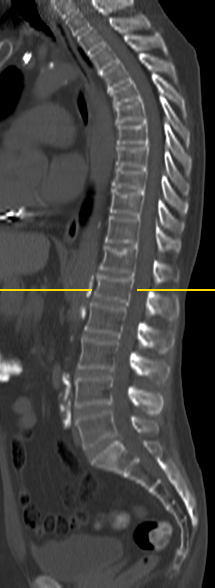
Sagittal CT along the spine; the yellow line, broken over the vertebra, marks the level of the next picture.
The line runs through the body of L1.
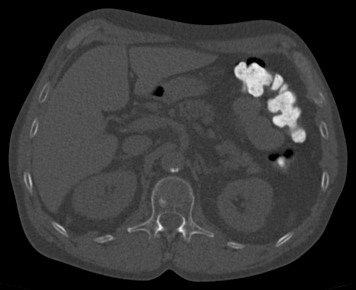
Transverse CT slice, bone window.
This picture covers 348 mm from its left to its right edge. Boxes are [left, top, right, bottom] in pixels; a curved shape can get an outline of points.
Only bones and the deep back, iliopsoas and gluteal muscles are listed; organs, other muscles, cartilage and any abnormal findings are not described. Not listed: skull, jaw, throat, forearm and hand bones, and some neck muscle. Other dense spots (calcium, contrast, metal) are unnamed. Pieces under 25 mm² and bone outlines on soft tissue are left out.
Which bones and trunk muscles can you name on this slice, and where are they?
L1 vertebra at outline 165,176 178,176 191,186 194,195 191,218 199,227 211,232 212,237 195,232 185,240 184,235 176,231 182,218 171,211 161,213 158,222 164,229 152,238 148,238 143,229 128,231 128,227 138,226 150,218 153,189. The left 8th rib is at [315, 93, 324, 105]. Left 9th rib: [319, 121, 328, 137]. Left 10th rib: [322, 172, 328, 189]. Left 11th rib at [276, 232, 292, 245]. Left 12th rib: [227, 243, 243, 248]. Right 8th rib at [39, 82, 49, 101]. Right 9th rib: [30, 118, 38, 135]. Right 10th rib: [24, 170, 30, 191]. The right 11th rib is at [51, 221, 67, 235]. The right 12th rib is at [95, 235, 112, 242]. Left deep back muscles: [176, 236, 252, 269]. The right deep back muscles are at [82, 235, 163, 268]. The right psoas is at [139, 204, 144, 212].